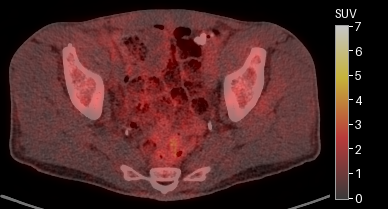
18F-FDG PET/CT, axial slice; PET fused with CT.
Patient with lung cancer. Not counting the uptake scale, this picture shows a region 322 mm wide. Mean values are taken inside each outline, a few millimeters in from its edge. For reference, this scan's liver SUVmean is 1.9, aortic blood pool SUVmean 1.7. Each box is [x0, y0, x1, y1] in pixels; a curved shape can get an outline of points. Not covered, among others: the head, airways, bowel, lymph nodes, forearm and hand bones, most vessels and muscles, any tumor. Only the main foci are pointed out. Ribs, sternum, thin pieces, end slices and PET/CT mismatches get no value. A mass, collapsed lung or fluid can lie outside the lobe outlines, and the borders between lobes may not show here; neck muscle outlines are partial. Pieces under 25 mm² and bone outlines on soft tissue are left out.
Pelvis.
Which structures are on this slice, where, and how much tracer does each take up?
Right external iliac artery: [102, 36, 114, 53]. The left external iliac vein is at [205, 59, 216, 87]. The right external iliac vein is at [112, 56, 124, 80]. Left gluteus maximus outline 305,124 310,124 308,143 298,154 251,164 221,180 209,180 212,168 248,142: mean SUV 0.7. Right gluteus maximus, [22, 122, 122, 183], mean SUV 0.7. The left gluteus medius is at [242, 50, 311, 137], mean SUV 0.9. The right gluteus medius is at [12, 58, 61, 130], mean SUV 0.7. The left gluteus minimus is at [254, 50, 282, 115], mean SUV 1.3. Right gluteus minimus, outline 45,51 51,56 57,83 77,115 58,109 38,81 38,58, mean SUV 0.9. Left iliopsoas muscle, [215, 25, 273, 72], mean SUV 1.1. Right iliopsoas muscle [52, 28, 108, 73]: mean SUV 1.1. The left iliac bone is at [224, 47, 265, 122], mean SUV 1.9. Right iliac bone [63, 44, 103, 119]: mean SUV 1.8. Sacrum, [121, 166, 180, 192] and [184, 167, 209, 180], mean SUV 1.3.